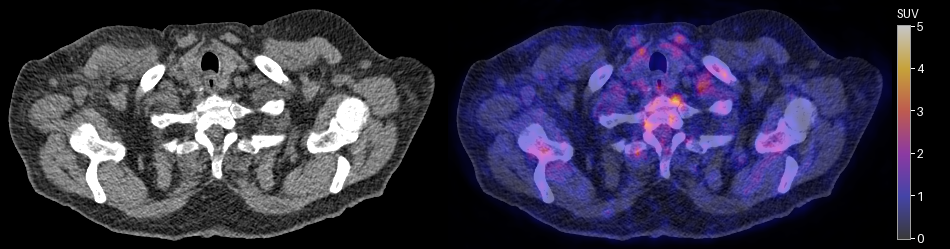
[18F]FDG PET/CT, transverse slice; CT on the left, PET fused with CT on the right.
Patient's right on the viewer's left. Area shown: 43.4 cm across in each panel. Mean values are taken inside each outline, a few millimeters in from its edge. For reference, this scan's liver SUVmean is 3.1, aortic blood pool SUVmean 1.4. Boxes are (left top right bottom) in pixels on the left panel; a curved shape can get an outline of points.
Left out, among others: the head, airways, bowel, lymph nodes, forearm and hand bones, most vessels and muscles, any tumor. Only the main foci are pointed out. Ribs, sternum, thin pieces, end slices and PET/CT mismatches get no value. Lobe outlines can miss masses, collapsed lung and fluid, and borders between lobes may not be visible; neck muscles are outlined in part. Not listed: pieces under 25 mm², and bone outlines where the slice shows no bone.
Lower neck and top of the chest.
Anatomy and uptake:
Left thyroid lobe: (220 53 235 87); SUVmean about 0.9, well below the liver
Right thyroid lobe: (183 54 200 85); SUVmean about 1.2, well below the liver
Left deep back muscles: (223 150 251 181); SUVmean about 0.8
Right deep back muscles: (180 150 208 181); SUVmean about 0.7
Left clavicle: (254 55 286 83); SUVmean about 2.0
Right clavicle: (141 65 164 92); SUVmean about 1.0
Left humerus: (334 97 367 131); SUVmean about 0.7
Left scapula: (306 120 358 192); SUVmean about 1.6
Right scapula: (69 123 124 202); SUVmean about 1.5
Vertebrae (parts of three levels): (197 94 229 110) and outline 224,110 233,117 233,127 229,129 212,123 202,131 213,147 213,155 222,156 218,178 212,172 209,150 198,141 195,133 201,116 and (223 133 236 152) and (238 139 257 153) and (177 142 197 153); SUVmean about 1.9
Right ribs: (152 114 195 127) and (166 141 178 150)
Left ribs: (261 100 282 114) and (233 106 249 115) and (251 136 282 147)